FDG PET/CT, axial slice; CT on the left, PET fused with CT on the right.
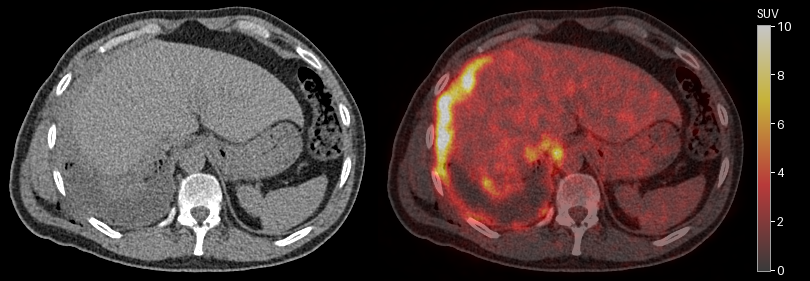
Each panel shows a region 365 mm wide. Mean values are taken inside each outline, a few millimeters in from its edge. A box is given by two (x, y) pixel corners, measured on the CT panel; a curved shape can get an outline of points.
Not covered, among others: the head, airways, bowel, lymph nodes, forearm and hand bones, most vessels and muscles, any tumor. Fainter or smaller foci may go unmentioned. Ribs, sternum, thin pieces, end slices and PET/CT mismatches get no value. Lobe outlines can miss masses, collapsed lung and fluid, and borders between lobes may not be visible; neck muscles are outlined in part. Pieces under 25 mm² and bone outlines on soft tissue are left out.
Abdominal level.
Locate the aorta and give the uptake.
At (179, 146)-(204, 171); SUVmean 2.0, similar to the liver.
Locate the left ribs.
At (301, 52)-(319, 68) and (340, 105)-(348, 125) and (339, 159)-(350, 186) and (276, 227)-(310, 245).
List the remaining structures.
Left deep back muscles: (205, 233)-(266, 258); SUVmean 0.6
Right deep back muscles: (128, 229)-(194, 255); SUVmean 0.7
Spleen: (236, 177)-(326, 233); SUVmean 1.5, below the liver
Stomach: (204, 123)-(301, 179); SUVmean 1.9, below the liver
Right ribs: (57, 75)-(69, 95) and (48, 127)-(55, 147) and (54, 171)-(64, 194) and (160, 208)-(176, 225) and (91, 219)-(120, 237)
Liver: (65, 40)-(303, 175); SUVmean 2.3 away from the focus
Vertebrae (parts of two levels): (179, 174)-(221, 221) and (182, 222)-(217, 255)
An area of increased uptake lies at the edge of the liver, covering (55, 56)-(114, 186); peak above SUV 10, the top of the scale. A focus of increased uptake lies in the lower chest or upper abdomen, right of the midline, next to a right rib, at (88, 213)-(105, 220); peak SUV 5.0 in this picture. Focal uptake in the lower chest or upper abdomen, right of the midline, next to a right rib, at (163, 209)-(169, 215): peak SUV 4.8 in this picture.
There is also increased uptake at (147, 135)-(185, 166) and (104, 175)-(121, 195) (highest among them: peak SUV 8.9 in this picture).